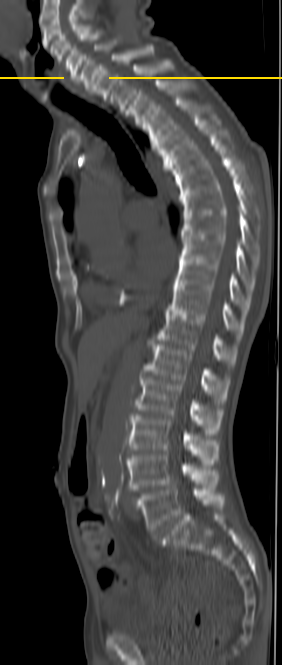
The yellow line on this side view shows where the following axial slice lies.
Level: C7.
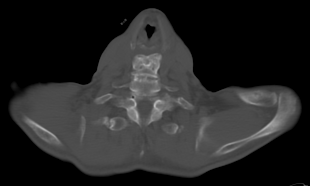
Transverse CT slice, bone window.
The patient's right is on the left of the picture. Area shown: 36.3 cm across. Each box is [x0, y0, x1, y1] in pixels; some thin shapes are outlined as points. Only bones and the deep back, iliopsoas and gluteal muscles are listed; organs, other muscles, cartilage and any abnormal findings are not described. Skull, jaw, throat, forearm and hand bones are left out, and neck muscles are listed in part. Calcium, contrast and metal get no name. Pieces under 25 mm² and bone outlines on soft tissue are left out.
Part of C6 at [131, 64, 159, 77]. The C7 vertebra is at [113, 76, 163, 95] and [166, 86, 176, 91]. The part of T1 is at [111, 94, 177, 125]. Part of T2 at [109, 117, 126, 130] and [164, 124, 177, 133]. Left rib 1: [175, 97, 191, 108]. The right rib 1 is at [95, 93, 114, 103]. Right rib 2 at [100, 117, 112, 126]. The left clavicle is at [240, 93, 275, 105]. The left scapula is at outline 281,112 284,114 283,122 277,129 229,151 216,152 230,142 255,133 and [196, 128, 203, 143]. Right scapula at outline 27,120 36,123 52,133 58,141 54,142 45,139 40,133 42,132 36,130. Left paraspinal muscles: [148, 123, 170, 150]. Right paraspinal muscles: [115, 124, 139, 151].